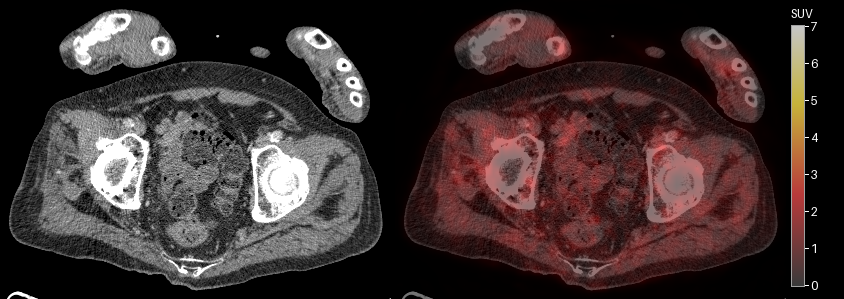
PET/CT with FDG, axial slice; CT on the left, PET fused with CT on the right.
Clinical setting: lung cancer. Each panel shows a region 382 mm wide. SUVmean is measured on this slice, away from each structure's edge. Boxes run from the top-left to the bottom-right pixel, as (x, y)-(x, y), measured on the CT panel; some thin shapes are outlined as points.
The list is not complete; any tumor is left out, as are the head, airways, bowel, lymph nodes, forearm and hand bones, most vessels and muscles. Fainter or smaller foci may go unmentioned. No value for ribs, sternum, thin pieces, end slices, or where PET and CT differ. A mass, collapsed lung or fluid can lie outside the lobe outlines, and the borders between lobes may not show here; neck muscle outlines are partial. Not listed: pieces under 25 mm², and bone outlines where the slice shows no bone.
The slice passes through the pelvis.
Left external iliac or femoral artery: (270, 130)-(282, 141). Right external iliac or femoral artery: (123, 118)-(133, 126). Left external iliac or femoral vein: (256, 133)-(270, 146). Right external iliac or femoral vein: (133, 121)-(144, 134). Left gluteus maximus, (225, 229)-(347, 269), mean SUV 0.9. The right gluteus maximus is at outline (51, 190) (76, 212) (127, 230) (149, 242) (158, 250) (162, 262) (147, 262) (90, 235) (46, 228) (43, 199), mean SUV 1.0. The left gluteus medius is at (310, 176)-(358, 229), mean SUV 1.0. The right gluteus medius is at (48, 141)-(73, 194), mean SUV 1.3. Left gluteus minimus outline (334, 169) (344, 172) (338, 188) (315, 211) (304, 217) (291, 218) (316, 194): mean SUV 1.1. The right gluteus minimus is at outline (68, 144) (72, 144) (79, 163) (87, 172) (87, 180) (93, 194) (80, 185) (73, 161) (66, 151). Left iliopsoas muscle (279, 136)-(335, 157): mean SUV 0.9. Right iliopsoas muscle, (76, 113)-(124, 137), mean SUV 1.1. Left iliac bone and acetabulum, (251, 144)-(307, 221), mean SUV 1.1. The right pelvic bone is at (91, 132)-(147, 209), mean SUV 0.9. The sacrum is at (170, 258)-(215, 275), mean SUV 0.5. Left femur: (273, 170)-(293, 191).